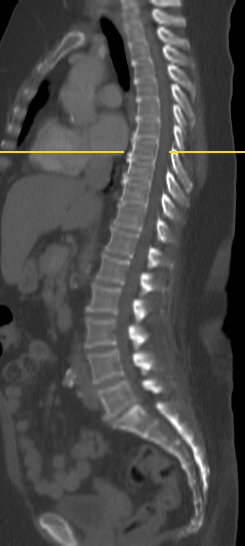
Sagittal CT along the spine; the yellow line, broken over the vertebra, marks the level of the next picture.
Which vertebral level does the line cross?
The slice is at T8.
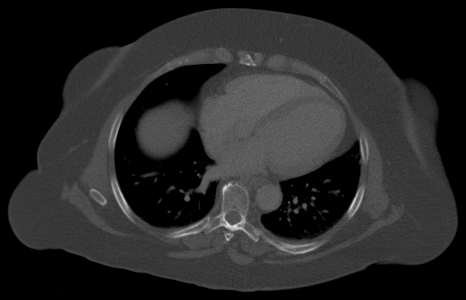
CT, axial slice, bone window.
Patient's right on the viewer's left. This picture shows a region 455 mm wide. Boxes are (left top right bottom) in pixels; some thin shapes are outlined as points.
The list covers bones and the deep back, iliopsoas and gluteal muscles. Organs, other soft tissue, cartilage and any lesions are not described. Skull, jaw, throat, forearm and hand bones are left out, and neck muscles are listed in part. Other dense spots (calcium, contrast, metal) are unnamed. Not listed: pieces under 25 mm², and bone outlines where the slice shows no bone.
Labeled structures:
Part of T7: (224 232 233 240)
T8 vertebra: (206 182 257 240)
Left 5th rib: (323 76 342 97)
Left 6th rib: (360 135 368 163)
Left 7th rib: (348 186 363 220)
Left 8th rib: outline 264,236 291,246 322,243 310,251 295,252 294,254 266,242
Right 6th rib: (109 115 120 149)
Right 7th rib: (112 178 136 223)
Right 8th rib: (169 217 211 237)
Sternum: (241 56 255 65)
Right scapula: (91 189 105 204)
Left deep back muscles: (234 233 265 254)
Right deep back muscles: (189 230 222 248)